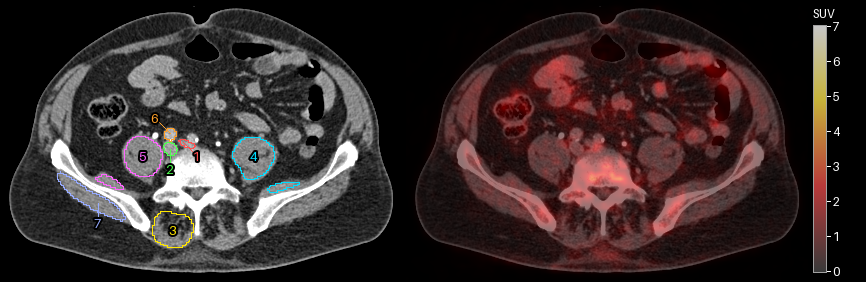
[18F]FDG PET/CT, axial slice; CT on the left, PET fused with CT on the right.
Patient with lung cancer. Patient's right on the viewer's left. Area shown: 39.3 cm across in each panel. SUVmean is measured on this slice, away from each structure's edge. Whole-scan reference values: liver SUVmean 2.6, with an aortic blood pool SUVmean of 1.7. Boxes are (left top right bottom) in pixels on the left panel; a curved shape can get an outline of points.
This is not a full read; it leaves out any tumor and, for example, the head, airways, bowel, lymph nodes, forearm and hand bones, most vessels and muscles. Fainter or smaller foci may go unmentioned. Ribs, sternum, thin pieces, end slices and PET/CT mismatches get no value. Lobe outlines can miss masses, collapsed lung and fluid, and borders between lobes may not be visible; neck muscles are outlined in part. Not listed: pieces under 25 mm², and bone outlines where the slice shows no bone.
Pelvic level.
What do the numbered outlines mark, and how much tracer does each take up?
1: left common iliac vein
2: right common iliac vein
3: right deep back muscles, SUVmean about 0.6
4: left psoas and iliacus, SUVmean about 0.8
5: right psoas and iliacus, SUVmean about 0.8
6: right iliac artery
7: right gluteus medius, SUVmean about 0.8
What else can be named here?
Left common iliac artery: (187 134 198 142)
Left deep back muscles: (203 214 243 249); SUVmean about 0.7
Left gluteus medius: outline 340,173 348,174 348,185 342,195 296,221 274,224 275,214 281,208 308,196; SUVmean about 0.6
Left ilium: outline 347,141 352,142 356,150 353,164 323,186 279,207 270,217 266,229 250,235 247,224 261,199 303,190 320,181 330,169 337,148; SUVmean about 1.4
Right ilium: outline 56,139 65,142 75,169 84,178 134,199 149,222 146,232 132,226 129,217 114,201 52,163 50,151; SUVmean about 1.4
Vertebra: outline 175,159 182,162 212,159 218,162 226,183 240,193 237,201 227,198 208,201 198,211 198,233 195,233 195,211 186,201 175,206 171,201 153,200 153,194 167,183 168,167; SUVmean about 1.9